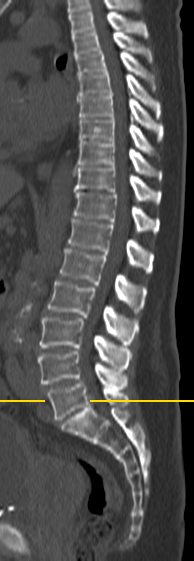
Sagittal CT along the spine; the yellow line, broken over the vertebra, marks the level of the next picture.
The line runs through the body of L5.
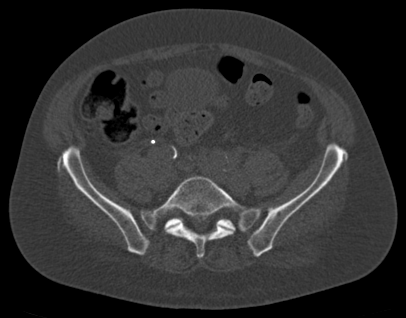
Transverse CT slice, bone window.
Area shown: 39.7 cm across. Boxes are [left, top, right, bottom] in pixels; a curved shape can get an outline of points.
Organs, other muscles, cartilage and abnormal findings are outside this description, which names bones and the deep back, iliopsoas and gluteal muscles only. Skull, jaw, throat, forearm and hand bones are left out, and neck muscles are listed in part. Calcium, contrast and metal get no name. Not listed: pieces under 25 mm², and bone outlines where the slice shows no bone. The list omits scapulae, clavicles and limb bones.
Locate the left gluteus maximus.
At [284, 243, 319, 264].
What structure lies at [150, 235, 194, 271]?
Right deep back muscles.
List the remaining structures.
Right iliacus: outline 86,166 89,166 103,182 119,192 122,202 113,201 111,197 101,193 90,181
Right hip bone: outline 70,145 78,148 89,183 131,213 149,242 143,255 130,252 116,223 75,186 66,170 58,170 58,159
Left psoas: [243, 151, 282, 193]
Left gluteus medius: [278, 169, 346, 244]
Left deep back muscles: [207, 240, 248, 270]
Right psoas: [116, 154, 156, 197]
Sacrum: [239, 208, 260, 230] and [141, 211, 157, 229]
Right gluteus medius: outline 60,178 108,218 120,232 120,244 96,236 67,216 56,193 56,182
Left iliacus: outline 320,149 323,149 322,162 313,181 285,201 273,204 273,198 294,181
Left hip bone: outline 330,142 336,142 346,150 346,160 327,186 283,223 273,237 272,247 254,256 248,247 251,234 261,227 270,208 286,204 313,183
L5 vertebra: [155, 177, 243, 215] and outline 179,223 185,230 199,236 209,236 218,227 232,233 221,238 207,239 203,245 203,255 198,256 192,241 167,232